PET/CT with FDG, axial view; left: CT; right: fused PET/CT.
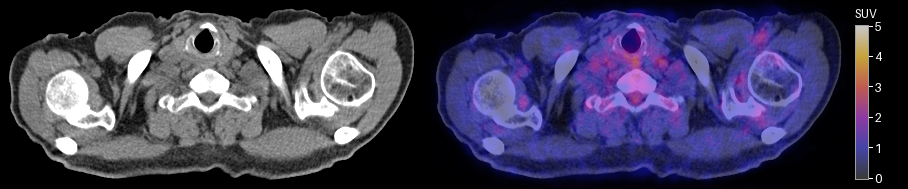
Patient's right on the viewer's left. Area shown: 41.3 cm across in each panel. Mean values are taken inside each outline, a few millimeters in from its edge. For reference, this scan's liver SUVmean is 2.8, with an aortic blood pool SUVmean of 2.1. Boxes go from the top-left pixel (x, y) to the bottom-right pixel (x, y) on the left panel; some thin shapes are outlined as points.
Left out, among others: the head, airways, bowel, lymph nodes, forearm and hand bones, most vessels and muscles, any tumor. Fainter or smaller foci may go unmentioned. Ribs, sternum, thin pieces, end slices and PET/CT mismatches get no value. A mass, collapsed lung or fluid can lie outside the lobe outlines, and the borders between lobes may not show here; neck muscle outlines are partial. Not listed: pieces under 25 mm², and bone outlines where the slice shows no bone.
Lower neck.
| Structure | Location | Uptake |
|---|---|---|
| left thyroid lobe | (221, 48) to (229, 63) | - |
| left deep back muscles (part) | (215, 110) to (242, 139) | SUVmean 1.1 |
| right deep back muscles (part) | (172, 111) to (200, 139) | SUVmean 1.2 |
| left clavicle | (257, 45) to (283, 92) | SUVmean 0.5 |
| right clavicle | (127, 49) to (151, 84) | SUVmean 0.7 |
| left humerus | (321, 51) to (374, 106) | SUVmean 0.9 |
| right humerus | (46, 70) to (88, 119) | SUVmean 0.6 |
| left scapula | (294, 88) to (339, 120) and (335, 126) to (357, 143) | SUVmean 1.0 |
| right scapula | (67, 105) to (114, 129) and (55, 137) to (76, 153) | SUVmean 0.8 |
| vertebrae (parts of two levels) | (190, 70) to (228, 92) and (169, 93) to (199, 112) and (220, 94) to (249, 110) | SUVmean 1.9 |
| right rib | (160, 95) to (172, 107) | - |